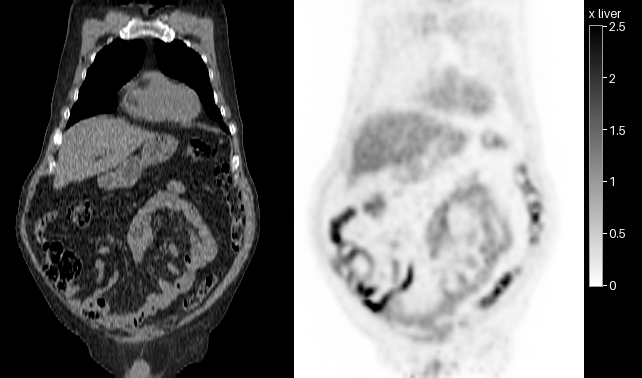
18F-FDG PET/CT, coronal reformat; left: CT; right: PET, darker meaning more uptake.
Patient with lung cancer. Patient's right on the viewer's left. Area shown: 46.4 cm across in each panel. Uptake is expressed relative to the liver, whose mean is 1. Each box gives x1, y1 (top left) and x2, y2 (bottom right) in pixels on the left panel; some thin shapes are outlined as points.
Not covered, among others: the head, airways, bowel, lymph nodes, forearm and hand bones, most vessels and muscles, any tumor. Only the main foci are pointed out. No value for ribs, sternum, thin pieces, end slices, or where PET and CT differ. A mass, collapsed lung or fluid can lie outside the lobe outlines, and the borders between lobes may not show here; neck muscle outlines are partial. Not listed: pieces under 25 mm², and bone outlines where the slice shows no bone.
The plane lies in the front part of the trunk.
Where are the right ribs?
At x1=92 y1=53 x2=94 y2=61 and x1=82 y1=72 x2=85 y2=77 and x1=74 y1=91 x2=77 y2=99 and x1=64 y1=109 x2=69 y2=118 and x1=54 y1=131 x2=61 y2=143.
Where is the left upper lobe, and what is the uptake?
Outline 156,41 162,41 163,44 182,41 186,47 189,47 190,50 200,56 208,72 214,105 219,109 223,124 227,130 223,130 220,127 220,122 216,118 209,118 204,108 204,103 193,86 190,86 189,83 184,83 183,80 179,80 178,77 172,77 171,74 164,74 161,71 160,66 157,65; mean uptake 0.2 times the liver's.
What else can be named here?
Left ribs: x1=185 y1=41 x2=189 y2=46 and x1=202 y1=56 x2=206 y2=61 and x1=209 y1=72 x2=212 y2=77 and x1=214 y1=94 x2=216 y2=102 and x1=220 y1=106 x2=225 y2=115 and x1=230 y1=125 x2=234 y2=133 and x1=234 y1=156 x2=238 y2=165
Left ventricle: x1=168 y1=91 x2=195 y2=118; mean uptake 0.8 times the liver's
Myocardium: x1=160 y1=84 x2=200 y2=124; mean uptake 0.5 times the liver's
Right middle lobe: x1=67 y1=78 x2=128 y2=127; mean uptake 0.2 times the liver's
Sternum: x1=127 y1=19 x2=165 y2=40
Right ventricle: x1=129 y1=72 x2=171 y2=121; mean uptake 0.7 times the liver's
Right upper lobe: x1=83 y1=37 x2=145 y2=83; mean uptake 0.2 times the liver's
Stomach: outline 156,134 171,134 172,137 175,137 176,146 173,155 170,155 165,161 159,161 158,165 146,165 132,186 114,186 113,190 104,190 104,187 97,183 97,178 100,175 109,175 110,172 115,172 127,156 140,156 146,141 149,140 149,137 155,137; mean uptake 0.6 times the liver's
Right atrium: x1=124 y1=84 x2=132 y2=90
Liver: x1=53 y1=116 x2=155 y2=190; here 1.0 times the whole liver's mean
There is increased uptake outside the named organs at x1=70 y1=297 x2=93 y2=311, x1=39 y1=222 x2=45 y2=243, x1=64 y1=284 x2=78 y2=296, x1=109 y1=272 x2=116 y2=286, x1=207 y1=278 x2=214 y2=283 and x1=49 y1=212 x2=57 y2=218 (highest among them: peak above 2.5 times the liver's mean, the top of the scale).